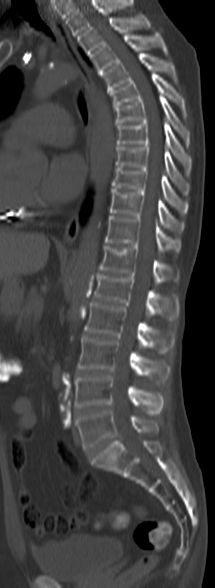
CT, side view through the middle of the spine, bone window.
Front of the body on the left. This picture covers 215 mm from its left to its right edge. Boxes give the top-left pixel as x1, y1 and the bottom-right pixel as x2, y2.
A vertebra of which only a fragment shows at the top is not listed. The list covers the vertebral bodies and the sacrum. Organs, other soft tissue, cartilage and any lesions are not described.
C7: x1=57 y1=0 x2=72 y2=15 (only partly shown). T1 at x1=67 y1=14 x2=86 y2=32. T2 at x1=79 y1=30 x2=100 y2=50. T3: x1=92 y1=48 x2=114 y2=69. T4: x1=106 y1=65 x2=127 y2=87. T5 at x1=112 y1=85 x2=137 y2=104. T6: x1=117 y1=103 x2=145 y2=122. T7 at x1=118 y1=126 x2=147 y2=143. T8: x1=117 y1=147 x2=148 y2=167. T9: x1=114 y1=171 x2=147 y2=190. The T10 vertebra is at x1=111 y1=192 x2=144 y2=215. T11: x1=107 y1=219 x2=139 y2=242. The T12 vertebra is at x1=102 y1=248 x2=137 y2=272. L1: x1=96 y1=276 x2=131 y2=301. L2: x1=87 y1=303 x2=125 y2=334. The L3 vertebra is at x1=79 y1=339 x2=116 y2=368. L4: x1=75 y1=378 x2=111 y2=404. L5 at x1=77 y1=411 x2=115 y2=446. Sacrum and coccyx at x1=92 y1=438 x2=197 y2=569.